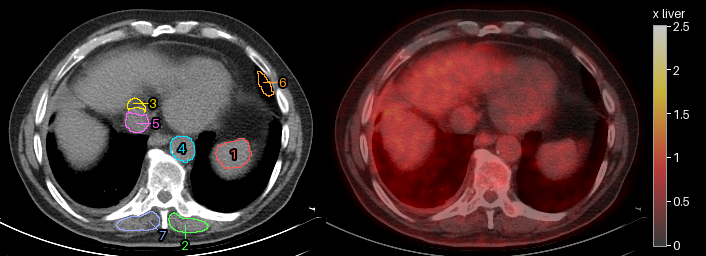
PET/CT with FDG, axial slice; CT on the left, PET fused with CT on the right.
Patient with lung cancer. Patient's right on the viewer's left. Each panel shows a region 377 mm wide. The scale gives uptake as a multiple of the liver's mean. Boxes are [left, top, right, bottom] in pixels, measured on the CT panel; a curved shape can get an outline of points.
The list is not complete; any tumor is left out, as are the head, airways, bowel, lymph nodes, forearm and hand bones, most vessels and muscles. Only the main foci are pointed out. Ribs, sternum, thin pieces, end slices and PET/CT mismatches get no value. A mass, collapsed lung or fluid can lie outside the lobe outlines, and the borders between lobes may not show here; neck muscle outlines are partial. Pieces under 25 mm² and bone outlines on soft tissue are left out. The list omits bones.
Lower chest and upper abdomen.
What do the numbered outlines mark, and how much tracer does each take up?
1: spleen, mean uptake 0.7 times the liver's
2: left deep back muscles, mean uptake 0.3 times the liver's
3: right atrium
4: aorta, mean uptake 0.7 times the liver's
5: inferior vena cava
6: left upper lobe
7: right deep back muscles, mean uptake 0.4 times the liver's
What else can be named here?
Liver: [75, 53, 164, 110] and [58, 110, 102, 158]; here 0.9 times the whole liver's mean
Left lower lobe: [192, 120, 282, 212]; mean uptake 0.3 times the liver's
Right lower lobe: [47, 132, 144, 209]; mean uptake 0.5 times the liver's
Myocardium: [162, 66, 232, 131]
Left ventricle: [184, 80, 216, 111]
Right ventricle: [144, 58, 212, 95]